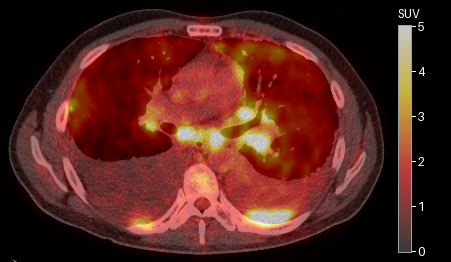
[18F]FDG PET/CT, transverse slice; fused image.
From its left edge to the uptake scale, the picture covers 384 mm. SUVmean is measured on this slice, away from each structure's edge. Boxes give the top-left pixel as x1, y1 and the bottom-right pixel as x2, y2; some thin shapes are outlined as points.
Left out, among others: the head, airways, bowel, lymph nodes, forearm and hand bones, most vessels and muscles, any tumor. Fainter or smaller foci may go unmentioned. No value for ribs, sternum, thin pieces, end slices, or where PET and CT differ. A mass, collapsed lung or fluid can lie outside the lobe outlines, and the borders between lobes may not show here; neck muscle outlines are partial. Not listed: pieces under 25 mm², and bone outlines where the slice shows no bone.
The slice passes through the chest.
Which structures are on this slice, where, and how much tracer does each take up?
Right upper lobe outline 165,36 193,39 203,46 181,44 161,57 159,66 144,85 142,99 132,120 134,131 99,131 73,137 71,135 88,113 88,86 105,69 102,55 133,39 163,39: SUVmean 1.4. Aorta, x1=179 y1=65 x2=213 y2=98 and x1=208 y1=145 x2=236 y2=172, SUVmean 1.8. Pulmonary artery, outline 230,64 241,70 243,78 240,94 229,106 186,123 171,123 153,117 153,110 161,105 190,105 206,101 213,91 217,72 and x1=261 y1=132 x2=266 y2=141, SUVmean 1.8. Left deep back muscles x1=207 y1=221 x2=243 y2=243: SUVmean 0.9. Right deep back muscles x1=167 y1=219 x2=198 y2=241: SUVmean 0.8. Left scapula: outline 362,153 365,154 365,158 361,167 346,186 339,193 336,193 347,171 356,163. Right scapula at outline 32,137 36,139 43,158 66,190 62,189 49,170 34,158 31,148. Sternum: x1=187 y1=25 x2=221 y2=36. Vertebrae (parts of two levels), x1=171 y1=164 x2=234 y2=229 and x1=198 y1=221 x2=204 y2=242, SUVmean 2.1. Right ribs at x1=80 y1=45 x2=106 y2=68 and x1=56 y1=102 x2=67 y2=131 and outline 65,159 69,162 83,187 84,198 87,203 77,194 68,180 65,171 and outline 179,192 184,197 184,203 166,229 148,233 131,231 131,227 147,226 160,219 174,204. Left ribs: x1=287 y1=42 x2=317 y2=61 and x1=331 y1=82 x2=343 y2=108 and x1=333 y1=139 x2=343 y2=171 and outline 221,192 245,218 267,226 284,224 307,215 297,226 278,234 240,230 237,221 221,204.
There is a focus of increased uptake in the chest, left of the midline, next to a left rib (peak above SUV 5, the top of the scale), at x1=244 y1=208 x2=294 y2=225. An area of increased uptake lies in the chest, left of the midline, covering x1=174 y1=96 x2=274 y2=158; peak above SUV 5, the top of the scale. Focal uptake in the chest, right of the midline, at x1=142 y1=118 x2=156 y2=131: peak SUV 4.5 in this picture. There is a focus of increased uptake in the chest, right of the midline, next to a right rib (peak SUV 3.7 in this picture), at x1=68 y1=99 x2=77 y2=111. A focus of increased uptake lies in the chest, right of the midline, next to a right rib, at x1=134 y1=220 x2=150 y2=225; peak SUV 3.6 in this picture. A focus of increased uptake lies in the chest, left of the midline, at x1=215 y1=44 x2=223 y2=49; peak SUV 3.4 in this picture.